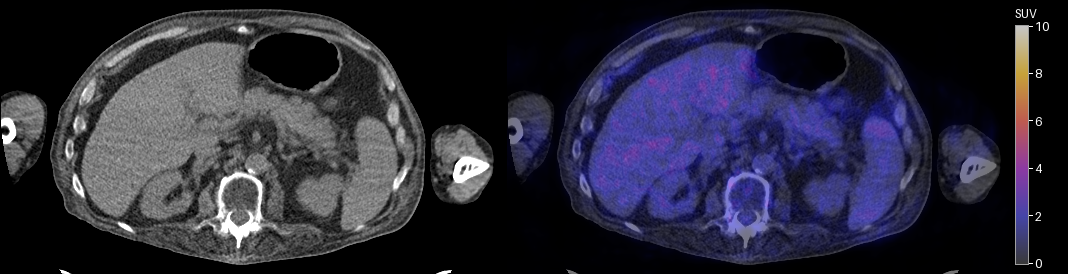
[18F]FDG PET/CT, axial slice; left: CT; right: fused PET/CT.
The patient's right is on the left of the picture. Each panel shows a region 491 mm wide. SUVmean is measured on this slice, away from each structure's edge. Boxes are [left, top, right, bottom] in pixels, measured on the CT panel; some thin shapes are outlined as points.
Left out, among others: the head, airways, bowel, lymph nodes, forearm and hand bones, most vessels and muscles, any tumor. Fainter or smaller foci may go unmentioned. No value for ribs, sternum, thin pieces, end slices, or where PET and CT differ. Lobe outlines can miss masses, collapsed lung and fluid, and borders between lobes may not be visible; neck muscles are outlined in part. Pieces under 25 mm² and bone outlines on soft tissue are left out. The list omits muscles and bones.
The slice passes through the abdomen.
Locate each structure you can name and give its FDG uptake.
On this slice:
- Left adrenal gland: [280, 152, 302, 164]
- Left kidney: [298, 175, 340, 215]; SUVmean 1.4
- Right kidney: [140, 171, 193, 219]; SUVmean 1.8
- Liver: [81, 42, 245, 216]; SUVmean 2.0
- Pancreas: [240, 88, 333, 148]; SUVmean 1.7
- Spleen: [340, 117, 396, 230]; SUVmean 1.8
- Stomach: [248, 32, 342, 94]; SUVmean 0.2
- Aorta: [244, 152, 267, 171]; SUVmean 1.6
- Inferior vena cava: [194, 139, 219, 158]; SUVmean 1.8
- Portal and splenic vein: [186, 112, 196, 124] and [291, 137, 300, 145]